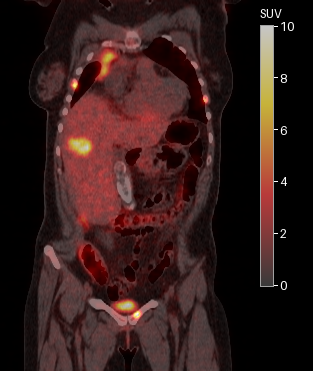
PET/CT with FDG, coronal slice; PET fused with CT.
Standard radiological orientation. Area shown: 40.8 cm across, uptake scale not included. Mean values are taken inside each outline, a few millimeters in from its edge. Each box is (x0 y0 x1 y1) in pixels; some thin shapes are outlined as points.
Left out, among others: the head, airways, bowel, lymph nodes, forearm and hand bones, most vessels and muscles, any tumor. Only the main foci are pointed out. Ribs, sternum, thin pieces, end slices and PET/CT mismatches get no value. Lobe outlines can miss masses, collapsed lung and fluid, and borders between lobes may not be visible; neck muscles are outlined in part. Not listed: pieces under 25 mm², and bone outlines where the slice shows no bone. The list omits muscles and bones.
The plane lies in the front part of the trunk.
[{"structure": "urinary bladder", "location": "(111 298 137 312)", "uptake": "peak above SUV 10, the top of the scale"}, {"structure": "gallbladder", "location": "(113 150 123 162)"}, {"structure": "liver", "location": "(61 94 168 224)", "uptake": "SUVmean 2.3"}, {"structure": "left lower lobe", "location": "(197 116 205 123)"}, {"structure": "right lower lobe", "location": "(71 97 76 104)"}, {"structure": "right middle lobe", "location": "(73 69 97 98)"}, {"structure": "left upper lobe", "location": "outline 156,39 164,39 170,43 171,47 183,54 184,59 192,67 200,88 200,100 202,99 203,101 203,115 189,117 190,101 192,100 189,84 176,76 167,66 157,63 147,55 145,51", "uptake": "SUVmean 0.8, well below the liver"}, {"structure": "right upper lobe", "location": "(84 62 97 72)"}, {"structure": "stomach", "location": "(136 120 199 173)", "uptake": "SUVmean 1.0, below the liver"}, {"structure": "myocardium", "location": "(154 77 188 113)"}, {"structure": "right atrium", "location": "(108 73 121 95)", "uptake": "SUVmean 1.0, below the liver"}, {"structure": "left ventricle", "location": "(162 81 183 110)", "uptake": "SUVmean 1.0, below the liver"}, {"structure": "right ventricle", "location": "(125 66 169 121)", "uptake": "SUVmean 1.7, below the liver"}, {"structure": "aorta", "location": "(121 60 125 65)"}, {"structure": "left external iliac or femoral artery", "location": "(169 285 173 295)"}, {"structure": "right external iliac or femoral artery", "location": "(84 281 87 288)"}, {"structure": "left external iliac or femoral vein", "location": "(164 292 169 303)"}, {"structure": "right external iliac or femoral vein", "location": "(86 287 91 295)"}, {"structure": "pulmonary artery", "location": "(138 58 150 65)"}]
Focal uptake over the left pubic bone, at (132 311 140 318): peak above SUV 10, the top of the scale. A focus of increased uptake lies in the chest, right of the midline, next to the right middle lobe, at (96 49 116 78); peak SUV 7.5 in this picture. There is a focus of increased uptake at the edge of a right rib (peak SUV 7.5 in this picture), at (71 81 78 89). A focus of increased uptake lies at the edge of a left rib, at (202 97 206 102); peak SUV 5.0 in this picture.
There is increased uptake at (68 137 92 156) and (81 217 84 222) (highest among them: peak above SUV 10, the top of the scale).